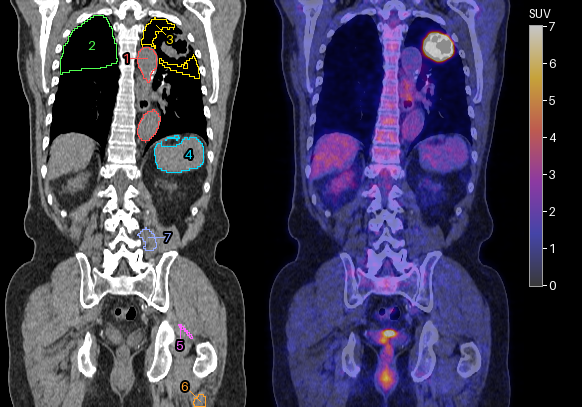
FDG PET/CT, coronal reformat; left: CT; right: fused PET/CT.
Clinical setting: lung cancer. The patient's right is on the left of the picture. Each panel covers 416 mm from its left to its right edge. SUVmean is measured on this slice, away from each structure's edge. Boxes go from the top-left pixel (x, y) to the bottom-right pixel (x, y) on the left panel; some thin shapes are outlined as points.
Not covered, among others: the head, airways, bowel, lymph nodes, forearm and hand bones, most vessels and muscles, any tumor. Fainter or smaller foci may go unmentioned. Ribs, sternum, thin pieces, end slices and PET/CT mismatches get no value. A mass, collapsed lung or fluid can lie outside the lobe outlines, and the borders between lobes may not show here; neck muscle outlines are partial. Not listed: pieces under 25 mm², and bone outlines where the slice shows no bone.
The plane lies in the back part of the trunk.
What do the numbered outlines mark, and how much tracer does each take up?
1: aorta, SUVmean 2.0
2: right upper lobe, SUVmean 0.5
3: left upper lobe, SUVmean 0.8
4: spleen, SUVmean 2.0
5: left gluteus minimus
6: left gluteus maximus, SUVmean 1.0
7: left deep back muscles
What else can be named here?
Right kidney: (65, 173) to (88, 192)
Liver: (47, 133) to (94, 179); SUVmean 2.8
Left lower lobe: (147, 66) to (207, 145); SUVmean 0.7
Right lower lobe: (49, 62) to (118, 155); SUVmean 0.7
Right deep back muscles: (84, 225) to (109, 260); SUVmean 0.8
Right gluteus maximus: (24, 285) to (62, 406); SUVmean 0.8
Left gluteus medius: (171, 257) to (222, 340); SUVmean 0.9
Right gluteus medius: (51, 255) to (79, 316); SUVmean 0.9
Left psoas: (145, 195) to (149, 200)
Left hip bone: (146, 319) to (175, 382); SUVmean 1.3
Left ilium: (150, 251) to (177, 312); SUVmean 1.3
Right ilium: (75, 253) to (95, 308); SUVmean 1.3
Right hip bone: (78, 332) to (95, 376); SUVmean 1.0
Sacrum: (92, 266) to (155, 303); SUVmean 1.8
Left femur: (193, 343) to (216, 378); SUVmean 0.8
Right humerus: (34, 0) to (53, 5)
Left scapula: outline (182, 0) (210, 0) (213, 6) (210, 15) (210, 31) (217, 56) (217, 95) (214, 102) (209, 100) (212, 95) (213, 81) (204, 26) (200, 19) (189, 8) (185, 7); SUVmean 1.0
Right scapula: outline (54, 0) (58, 0) (58, 5) (51, 19) (44, 53) (43, 76) (48, 90) (46, 93) (42, 85) (42, 60) (40, 55) (42, 17) (38, 8) (39, 6) (51, 4) and (65, 0) to (70, 3); SUVmean 1.0
Vertebrae (parts of 17 levels): (106, 0) to (113, 5) and (119, 0) to (141, 10) and (148, 0) to (155, 5) and (112, 8) to (124, 18) and (134, 9) to (147, 20) and (117, 24) to (138, 40) and (119, 41) to (136, 53) and (120, 54) to (134, 68) and (120, 68) to (132, 82) and (117, 81) to (133, 97) and (115, 98) to (133, 112) and (112, 113) to (134, 127) and (109, 129) to (134, 143) and (107, 146) to (134, 162) and (105, 165) to (136, 179) and outline (109, 186) (112, 186) (114, 189) (113, 209) (113, 197) (106, 196) (105, 194) (98, 194) (99, 191) (104, 191) and (126, 186) to (136, 196) and (126, 201) to (128, 207) and outline (108, 201) (109, 211) (112, 214) (116, 214) (117, 210) (123, 210) (128, 214) (131, 207) (129, 201) (138, 208) (139, 211) (132, 211) (130, 214) (130, 232) (121, 218) (118, 219) (114, 230) (110, 228) (112, 216) (109, 211) (103, 211) and (145, 210) to (147, 213) and (104, 218) to (109, 230) and (131, 218) to (137, 230) and (109, 227) to (134, 248) and (135, 240) to (140, 247) and outline (122, 244) (131, 253) (134, 253) (137, 249) (141, 250) (138, 251) (133, 262) (125, 254) (120, 254) (114, 262) (110, 262) (107, 253) (103, 252) (104, 249) (108, 249) (110, 253) (116, 253) and outline (140, 251) (142, 262) (147, 263) (150, 259) (152, 259) (152, 265) (146, 265) (145, 267) (134, 267) (133, 269) (129, 261) (135, 263) and (103, 253) to (116, 269); SUVmean 2.5
Right ribs: (99, 8) to (111, 14) and (76, 15) to (88, 22) and (114, 23) to (117, 31) and (63, 30) to (69, 37) and (56, 45) to (60, 52) and (52, 60) to (57, 70) and (51, 77) to (57, 85) and (48, 94) to (53, 104) and (45, 114) to (50, 125) and (42, 137) to (48, 149) and (42, 165) to (45, 177) and (101, 167) to (105, 175) and (48, 195) to (50, 203) and (61, 212) to (65, 217)
Left ribs: outline (151, 9) (160, 11) (162, 15) (175, 17) (179, 21) (180, 25) (179, 23) (172, 22) (165, 16) (150, 16) (148, 13) and (139, 24) to (142, 31) and (188, 36) to (192, 40) and (195, 51) to (200, 57) and (199, 68) to (203, 76) and (202, 86) to (205, 95) and (204, 107) to (210, 117) and (206, 129) to (211, 140) and (209, 152) to (212, 160) and (136, 171) to (139, 175) and (204, 182) to (208, 190) and (192, 208) to (196, 215)
A focus of increased uptake lies in the left lung field, in or next to the left upper lobe, at (158, 32) to (189, 61); peak above SUV 7, the top of the scale.
Further areas of uptake in the abdomen or pelvis: (116, 330) to (131, 342) and (117, 369) to (126, 383); highest among them: peak above SUV 7, the top of the scale.